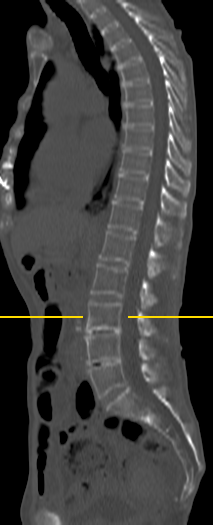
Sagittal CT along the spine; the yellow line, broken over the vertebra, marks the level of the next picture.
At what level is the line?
Level: L3.
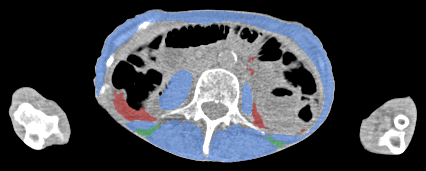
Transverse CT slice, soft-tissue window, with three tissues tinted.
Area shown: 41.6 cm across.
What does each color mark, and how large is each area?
Blue: skeletal muscle, 86 cm²
Red: visceral fat, 7 cm²
Green: subcutaneous fat, 2 cm²